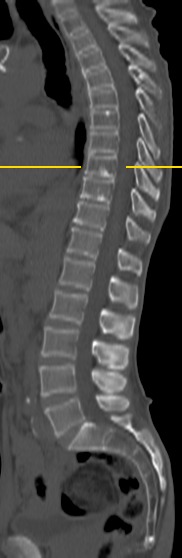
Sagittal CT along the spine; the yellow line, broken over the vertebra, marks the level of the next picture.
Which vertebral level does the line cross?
The line crosses the T9 vertebral body.
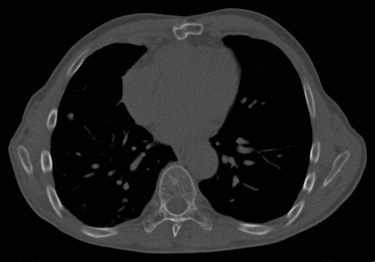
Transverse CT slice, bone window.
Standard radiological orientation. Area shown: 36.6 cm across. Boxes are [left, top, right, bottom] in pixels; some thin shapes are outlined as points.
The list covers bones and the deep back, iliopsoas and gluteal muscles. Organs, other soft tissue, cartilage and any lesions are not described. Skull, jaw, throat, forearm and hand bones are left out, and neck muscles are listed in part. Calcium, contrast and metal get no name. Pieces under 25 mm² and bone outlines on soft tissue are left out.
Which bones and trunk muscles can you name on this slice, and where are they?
[{"structure": "part of T8", "location": "[173, 223, 179, 235]"}, {"structure": "T9 vertebra", "location": "[143, 165, 212, 232]"}, {"structure": "left 5th rib", "location": "[303, 83, 314, 118]"}, {"structure": "left 6th rib", "location": "[310, 142, 319, 162]"}, {"structure": "left 7th rib", "location": "[303, 173, 314, 193]"}, {"structure": "left 8th rib", "location": "[286, 202, 302, 225]"}, {"structure": "left 9th rib", "location": "[239, 223, 269, 233]"}, {"structure": "right 5th rib", "location": "[67, 52, 84, 76]"}, {"structure": "right 6th rib", "location": "[47, 109, 56, 128]"}, {"structure": "right 7th rib", "location": "[42, 151, 51, 172]"}, {"structure": "right 8th rib", "location": "[47, 186, 62, 217]"}, {"structure": "right 9th rib", "location": "[83, 226, 118, 236]"}, {"structure": "sternum", "location": "[173, 21, 202, 39]"}, {"structure": "left scapula", "location": "[323, 151, 349, 186]"}, {"structure": "right scapula", "location": "[18, 146, 31, 173]"}, {"structure": "left deep back muscles", "location": "[180, 223, 233, 244]"}, {"structure": "right deep back muscles", "location": "[128, 225, 170, 244]"}]